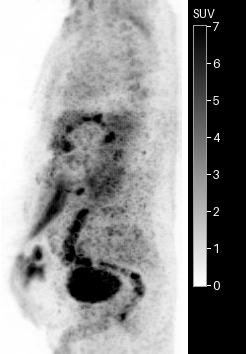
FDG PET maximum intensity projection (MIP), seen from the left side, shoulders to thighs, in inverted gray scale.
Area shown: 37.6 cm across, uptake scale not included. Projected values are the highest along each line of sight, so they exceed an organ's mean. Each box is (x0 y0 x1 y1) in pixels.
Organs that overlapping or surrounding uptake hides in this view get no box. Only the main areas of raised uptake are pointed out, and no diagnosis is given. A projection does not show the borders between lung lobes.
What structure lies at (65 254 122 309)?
Urinary bladder, peak above SUV 7, the top of the scale.
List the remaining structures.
Kidney region: (80 142 133 215); peak SUV 6.6 in this picture
An area of increased uptake lies at the level of the lower chest or upper abdomen, covering (64 113 116 146); peak above SUV 7, the top of the scale. An area of increased uptake lies at the levels from the abdomen down to the pelvis, covering (32 173 66 236); peak above SUV 7, the top of the scale. Focal uptake at the level of the pelvis, at (24 262 44 282): peak above SUV 7, the top of the scale. Focal uptake at the level of the abdomen, at (107 116 128 142): peak SUV 5.8 in this picture. A focus of increased uptake lies at the level of the abdomen, at (119 144 124 146); peak SUV 5.8 in this picture. Focal uptake at the level of the abdomen, at (66 155 74 164): peak SUV 4.9 in this picture.
Further increased uptake at (128 271 144 303), (115 304 130 323) and (63 185 86 195) (highest among them: peak above SUV 7, the top of the scale) lies outside the named organs, though on this projection it may overlap them. There is also increased uptake at (61 203 94 267), (81 171 98 200) and (26 245 42 264) on this projection (highest among them: peak above SUV 7, the top of the scale).